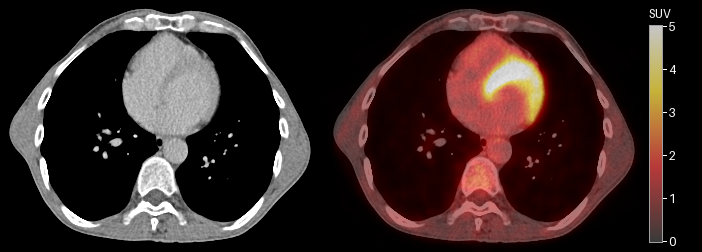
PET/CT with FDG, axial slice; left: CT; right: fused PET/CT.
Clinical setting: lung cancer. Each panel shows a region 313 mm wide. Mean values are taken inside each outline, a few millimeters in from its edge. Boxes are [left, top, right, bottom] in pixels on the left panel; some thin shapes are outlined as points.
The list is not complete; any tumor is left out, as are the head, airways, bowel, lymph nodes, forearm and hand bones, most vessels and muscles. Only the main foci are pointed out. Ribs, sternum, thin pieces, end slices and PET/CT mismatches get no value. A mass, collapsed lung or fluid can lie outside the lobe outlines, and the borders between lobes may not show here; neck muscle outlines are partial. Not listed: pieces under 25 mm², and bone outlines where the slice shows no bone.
Thoracic level.
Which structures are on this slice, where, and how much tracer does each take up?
[{"structure": "left lower lobe", "location": "[176, 94, 279, 221]", "uptake": "SUVmean about 0.4"}, {"structure": "right lower lobe", "location": "[41, 94, 157, 219]", "uptake": "SUVmean about 0.4"}, {"structure": "right middle lobe", "location": "[52, 31, 152, 110]", "uptake": "SUVmean about 0.3"}, {"structure": "left upper lobe", "location": "[189, 32, 271, 117]", "uptake": "SUVmean about 0.3"}, {"structure": "myocardium", "location": "outline 198,55 214,60 222,72 222,101 208,121 199,119 213,94 213,77 208,68 199,68 182,81 170,85 165,93 163,88 173,69", "uptake": "over SUV 5, where the scale ends"}, {"structure": "left atrium", "location": "[150, 100, 198, 131]", "uptake": "SUVmean about 1.5"}, {"structure": "right atrium", "location": "[118, 68, 162, 124]", "uptake": "SUVmean about 1.4"}, {"structure": "left ventricle", "location": "[166, 68, 212, 114]", "uptake": "SUVmean about 2.5"}, {"structure": "right ventricle", "location": "[133, 34, 202, 87]", "uptake": "SUVmean about 1.7"}, {"structure": "aorta", "location": "[164, 138, 188, 164]", "uptake": "SUVmean about 1.4"}, {"structure": "left deep back muscles", "location": "[159, 215, 206, 236]", "uptake": "SUVmean about 0.8"}, {"structure": "right deep back muscles", "location": "[115, 214, 149, 236]", "uptake": "SUVmean about 0.8"}, {"structure": "sternum", "location": "[151, 16, 186, 30]"}, {"structure": "vertebra", "location": "[138, 157, 174, 194] and outline 141,202 152,206 158,206 163,202 169,203 178,214 182,215 183,222 172,211 152,214 145,210 133,214 126,222 126,215 134,211 and [152, 218, 157, 228]", "uptake": "SUVmean about 1.9"}, {"structure": "right ribs", "location": "[56, 48, 83, 74] and [38, 88, 51, 107] and [35, 125, 43, 144] and [39, 157, 48, 187] and [61, 205, 94, 225]"}, {"structure": "left ribs", "location": "[241, 41, 265, 71] and [273, 89, 283, 107] and [280, 118, 288, 136] and [273, 151, 280, 174] and [226, 197, 263, 228]"}]